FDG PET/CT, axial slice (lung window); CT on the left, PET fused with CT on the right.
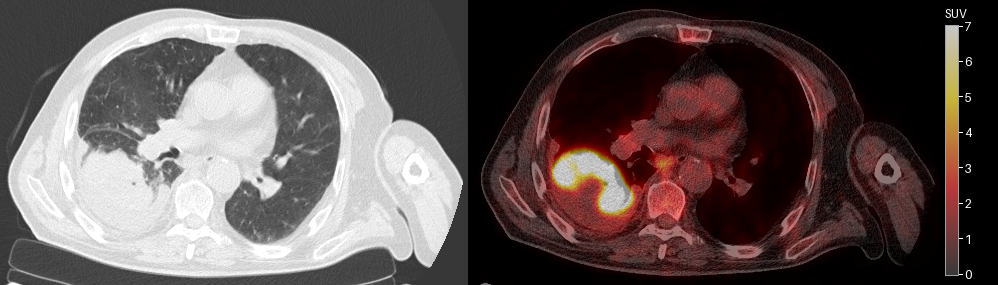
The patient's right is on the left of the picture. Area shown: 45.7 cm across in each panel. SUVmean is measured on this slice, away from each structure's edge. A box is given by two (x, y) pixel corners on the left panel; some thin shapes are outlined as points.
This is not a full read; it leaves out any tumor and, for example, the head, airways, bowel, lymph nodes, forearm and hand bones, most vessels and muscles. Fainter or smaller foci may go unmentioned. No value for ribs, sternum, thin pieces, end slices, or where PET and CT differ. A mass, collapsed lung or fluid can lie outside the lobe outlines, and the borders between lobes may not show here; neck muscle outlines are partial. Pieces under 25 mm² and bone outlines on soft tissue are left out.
Thoracic level.
[{"structure": "left lower lobe", "location": "(225, 179)-(326, 244)", "uptake": "SUVmean 0.4"}, {"structure": "right lower lobe", "location": "(80, 130)-(138, 149) and (147, 159)-(183, 188)"}, {"structure": "right middle lobe", "location": "(77, 73)-(166, 141)", "uptake": "SUVmean 0.5"}, {"structure": "left upper lobe", "location": "(236, 43)-(340, 187)", "uptake": "SUVmean 0.3"}, {"structure": "right upper lobe", "location": "(99, 37)-(223, 118)", "uptake": "SUVmean 0.3"}, {"structure": "left atrium", "location": "(222, 139)-(239, 149)"}, {"structure": "aorta", "location": "(193, 82)-(230, 119) and (207, 160)-(239, 192)", "uptake": "SUVmean 1.3"}, {"structure": "main pulmonary artery", "location": "(231, 77)-(264, 115)", "uptake": "SUVmean 1.3"}, {"structure": "pulmonary artery", "location": "(164, 131)-(203, 147) and (268, 182)-(276, 190)"}, {"structure": "left deep back muscles", "location": "(197, 240)-(235, 261)", "uptake": "SUVmean 0.7"}, {"structure": "right deep back muscles", "location": "(145, 236)-(186, 258)", "uptake": "SUVmean 0.9"}, {"structure": "left humerus", "location": "(403, 153)-(428, 183)", "uptake": "SUVmean 0.5"}, {"structure": "left scapula", "location": "(314, 233)-(346, 258)", "uptake": "SUVmean 1.0"}, {"structure": "right scapula", "location": "outline (29, 176) (41, 183) (48, 198) (62, 214) (61, 216) (49, 211) (43, 205) (29, 185)", "uptake": "SUVmean 1.0"}, {"structure": "sternum", "location": "(205, 24)-(239, 42)"}, {"structure": "vertebrae (parts of two levels)", "location": "(176, 180)-(212, 219) and (167, 225)-(226, 244) and (187, 244)-(193, 258)", "uptake": "SUVmean 2.3"}, {"structure": "right ribs", "location": "(102, 34)-(146, 64) and (65, 103)-(76, 146) and (60, 163)-(73, 198) and outline (77, 211) (81, 211) (101, 228) (101, 238) (106, 241) (97, 241) (88, 233) (80, 224) (76, 216)"}, {"structure": "left ribs", "location": "outline (325, 74) (330, 77) (341, 94) (346, 111) (346, 130) (342, 126) (336, 100) and (333, 160)-(344, 193) and (308, 207)-(329, 235) and (250, 244)-(289, 256)"}]
Increased uptake in the chest, right of the midline, next to the right lower lobe covers (78, 146)-(164, 218) (peak above SUV 7, the top of the scale). There is a focus of increased uptake in the chest, near the midline (peak SUV 4.0 in this picture), at (184, 157)-(201, 174).